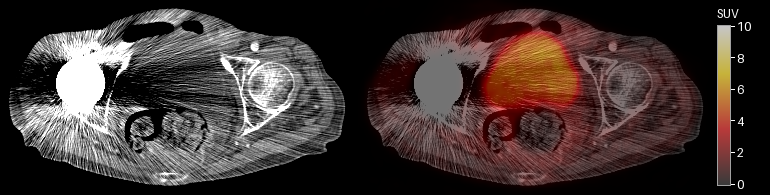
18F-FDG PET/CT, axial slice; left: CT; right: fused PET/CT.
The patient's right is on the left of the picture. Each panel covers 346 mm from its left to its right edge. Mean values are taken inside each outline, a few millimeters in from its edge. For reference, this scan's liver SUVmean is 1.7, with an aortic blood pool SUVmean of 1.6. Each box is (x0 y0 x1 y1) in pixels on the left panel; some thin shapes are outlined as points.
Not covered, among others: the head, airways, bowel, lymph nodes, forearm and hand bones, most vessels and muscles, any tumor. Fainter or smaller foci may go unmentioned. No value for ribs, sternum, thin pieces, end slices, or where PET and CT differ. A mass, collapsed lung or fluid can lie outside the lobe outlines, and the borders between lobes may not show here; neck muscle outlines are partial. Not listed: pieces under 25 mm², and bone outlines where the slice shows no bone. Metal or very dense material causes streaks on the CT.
Pelvic level.
Structures:
Bladder: (196 51 203 56)
Left femoral artery: (251 41 259 51)
Right femoral artery: (91 42 97 45)
Left femoral vein: (241 50 250 55)
Left gluteus maximus: outline 312,121 322,122 322,129 310,140 231,168 214,169 214,164 236,155 254,142 293,132; mean SUV 0.7
Right gluteus maximus: outline 34,115 127,161 130,171 51,145 32,126; mean SUV 0.6
Left gluteus minimus: (301 81 308 100)
Left iliopsoas muscle: (263 46 282 58)
Left pelvic bone around the acetabulum: outline 221,53 257,59 259,66 245,78 245,88 265,104 287,106 247,134 241,135 244,113 240,90 234,75 221,63; mean SUV 0.7
Right pelvic bone: (60 46 131 132); mean SUV 0.2
Coccyx or lowest sacrum: (160 172 176 180)
Left femur: (248 62 293 113); mean SUV 0.4
Right femur: (56 55 104 107); mean SUV 0.0
Increased uptake in or close to the bladder lies at (129 34 218 104); SUV up to 6.2 here.